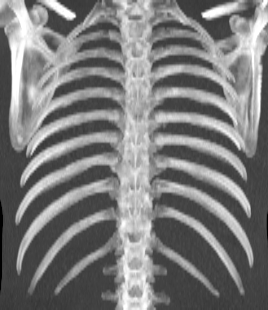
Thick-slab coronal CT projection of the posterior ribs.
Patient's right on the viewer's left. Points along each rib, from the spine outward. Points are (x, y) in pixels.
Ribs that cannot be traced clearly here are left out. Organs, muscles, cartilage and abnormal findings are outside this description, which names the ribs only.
Right rib 1: (105, 9) (86, 18)
Right rib 2: (106, 18)
Right rib 3: (106, 35) (86, 38)
Right rib 4: (107, 53) (86, 54)
Right rib 5: (108, 71) (87, 71) (66, 77)
Right rib 6: (108, 92) (87, 93) (67, 100)
Right rib 7: (108, 114) (87, 116) (66, 123)
Right rib 8: (107, 136) (86, 139) (65, 147)
Right rib 9: (106, 158) (85, 163) (63, 175)
Right rib 10: (105, 185) (84, 191) (63, 201)
Right rib 11: (105, 214) (84, 223) (63, 238)
Right rib 12: (104, 249) (84, 262) (63, 281)
Left rib 1: (164, 7) (183, 14)
Left rib 2: (164, 18) (206, 33)
Left rib 3: (165, 33) (186, 33)
Left rib 4: (165, 50) (186, 49) (207, 57)
Left rib 5: (166, 70) (187, 69) (208, 73)
Left rib 6: (166, 91) (187, 93) (208, 98)
Left rib 7: (166, 117) (187, 118) (208, 122)
Left rib 8: (165, 138) (186, 140) (206, 147)
Left rib 9: (164, 162) (185, 165) (205, 174)
Left rib 10: (163, 185) (184, 190) (205, 200)
Left rib 11: (163, 210) (184, 217) (204, 232)
Left rib 12: (163, 249) (184, 263) (205, 280)